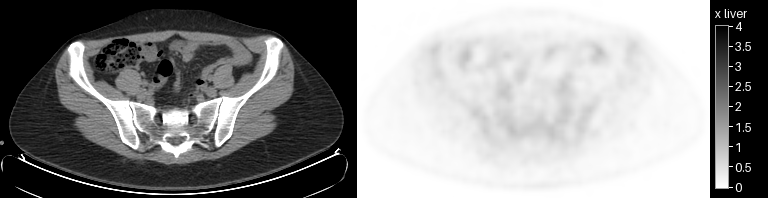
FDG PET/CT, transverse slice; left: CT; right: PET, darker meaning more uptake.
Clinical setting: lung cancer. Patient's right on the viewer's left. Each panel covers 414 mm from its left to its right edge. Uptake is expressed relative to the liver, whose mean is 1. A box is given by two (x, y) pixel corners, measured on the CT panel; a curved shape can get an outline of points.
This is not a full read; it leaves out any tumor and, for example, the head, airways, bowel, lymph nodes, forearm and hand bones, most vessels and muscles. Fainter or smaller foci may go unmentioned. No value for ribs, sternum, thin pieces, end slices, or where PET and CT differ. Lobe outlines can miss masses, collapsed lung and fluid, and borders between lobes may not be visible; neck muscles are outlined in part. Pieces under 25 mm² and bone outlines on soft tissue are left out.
Pelvis.
Right iliac artery: (142, 81)-(147, 86). Left iliac vein at (205, 87)-(216, 96). Right iliac vein: (138, 89)-(146, 97). Left deep back muscles: (182, 148)-(204, 162). Right deep back muscles, (147, 148)-(172, 163), mean uptake 0.3 times the liver's. Left gluteus maximus outline (267, 115) (272, 118) (272, 126) (267, 132) (227, 154) (215, 155) (238, 131): mean uptake 0.2 times the liver's. The right gluteus maximus is at outline (77, 118) (87, 119) (104, 129) (136, 156) (120, 154) (86, 135) (76, 127) (74, 122), mean uptake 0.2 times the liver's. The left gluteus medius is at outline (285, 61) (292, 69) (291, 89) (287, 98) (237, 127) (236, 121) (243, 107) (276, 79), mean uptake 0.2 times the liver's. The right gluteus medius is at outline (59, 77) (66, 78) (105, 110) (115, 123) (115, 131) (65, 106) (58, 95), mean uptake 0.3 times the liver's. Left iliopsoas (211, 57)-(265, 95): mean uptake 0.3 times the liver's. The right iliopsoas is at (86, 69)-(142, 100), mean uptake 0.4 times the liver's. The left ilium is at outline (269, 38) (276, 38) (282, 44) (277, 55) (275, 72) (239, 108) (230, 136) (217, 145) (215, 133) (220, 99) (240, 97) (259, 81) (267, 65), mean uptake 0.6 times the liver's. Right ilium outline (75, 42) (83, 45) (82, 67) (93, 88) (110, 100) (129, 103) (131, 122) (139, 141) (136, 148) (122, 141) (115, 118) (108, 107) (72, 77) (68, 49): mean uptake 0.6 times the liver's. The sacrum is at (130, 100)-(219, 156), mean uptake 0.7 times the liver's.